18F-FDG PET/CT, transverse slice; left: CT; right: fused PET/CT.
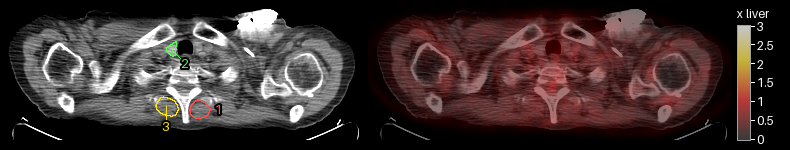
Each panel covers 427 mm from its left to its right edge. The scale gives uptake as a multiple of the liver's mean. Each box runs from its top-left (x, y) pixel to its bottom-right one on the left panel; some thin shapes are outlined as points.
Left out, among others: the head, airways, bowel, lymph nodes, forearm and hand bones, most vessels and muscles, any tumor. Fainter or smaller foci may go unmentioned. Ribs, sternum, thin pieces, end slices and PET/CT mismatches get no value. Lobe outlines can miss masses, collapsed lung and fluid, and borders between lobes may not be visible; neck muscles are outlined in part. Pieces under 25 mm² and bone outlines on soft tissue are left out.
Lower neck and top of the chest.
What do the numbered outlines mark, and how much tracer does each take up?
1: left deep back muscles, mean uptake 0.5 times the liver's
2: right thyroid lobe
3: right deep back muscles, mean uptake 0.5 times the liver's
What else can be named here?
Left thyroid lobe: (193, 41) to (201, 52)
Left clavicle: (194, 24) to (228, 45)
Right clavicle: (133, 25) to (173, 49) and (89, 71) to (118, 93); mean uptake 0.4 times the liver's
Left humerus: (285, 53) to (322, 96); mean uptake 0.2 times the liver's
Right humerus: (43, 43) to (82, 86); mean uptake 0.2 times the liver's
Left scapula: (261, 76) to (293, 98) and (290, 105) to (303, 121); mean uptake 0.4 times the liver's
Right scapula: (58, 93) to (73, 111) and (91, 62) to (99, 74)
Vertebrae (parts of two levels): (169, 66) to (198, 83) and outline (167, 87) (174, 89) (180, 95) (188, 94) (195, 88) (200, 89) (187, 105) (186, 122) (183, 121) (180, 104) (166, 90) and (154, 96) to (162, 102) and (202, 97) to (211, 104); mean uptake 0.6 times the liver's
Right rib: (135, 71) to (155, 85)
Left rib: (220, 68) to (235, 82)